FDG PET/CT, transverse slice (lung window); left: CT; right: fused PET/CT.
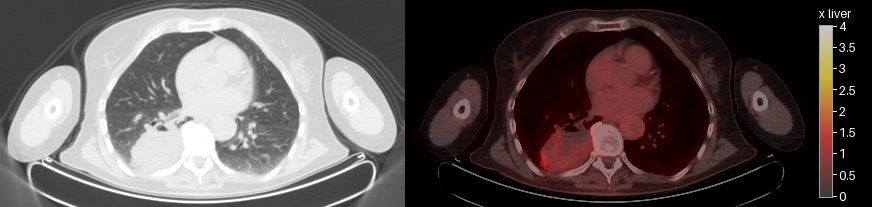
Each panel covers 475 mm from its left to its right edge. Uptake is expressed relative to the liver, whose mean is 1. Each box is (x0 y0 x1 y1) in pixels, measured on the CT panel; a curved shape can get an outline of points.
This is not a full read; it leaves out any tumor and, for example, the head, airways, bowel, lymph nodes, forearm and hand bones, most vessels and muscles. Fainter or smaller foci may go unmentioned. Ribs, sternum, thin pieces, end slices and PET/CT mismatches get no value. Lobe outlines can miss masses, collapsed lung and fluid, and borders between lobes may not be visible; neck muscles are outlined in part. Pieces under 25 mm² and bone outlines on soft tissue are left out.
Thoracic level.
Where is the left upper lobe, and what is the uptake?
Outline 228,28 244,33 280,71 299,110 297,131 260,122 246,113 254,92 254,71 245,53 235,43 214,32; mean uptake 0.2 times the liver's.
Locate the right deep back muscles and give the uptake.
At (167 170 196 185); mean uptake 0.5 times the liver's.
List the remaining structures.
Right middle lobe: (105 44 192 115); mean uptake 0.2 times the liver's
Right ventricle: (201 45 241 72); mean uptake 0.7 times the liver's
Left lower lobe: (215 111 296 174); mean uptake 0.3 times the liver's
Aorta: (211 116 235 139) and (196 67 222 87); mean uptake 0.8 times the liver's
Right ribs: (136 34 154 55) and (108 79 115 91) and (100 101 104 110) and (101 120 106 134) and (106 140 112 153) and (155 153 185 175) and (118 162 133 175)
Left deep back muscles: (204 171 235 184); mean uptake 0.4 times the liver's
Right upper lobe: (142 32 214 52)
Right humerus: (45 99 60 118); mean uptake 0.2 times the liver's
Left atrium: (185 89 240 116); mean uptake 0.8 times the liver's
Sternum: (184 21 215 30)
Left humerus: (343 91 358 110); mean uptake 0.1 times the liver's
Vertebrae (parts of two levels): (190 129 212 155) and (205 159 211 166) and (184 160 193 169) and (193 165 211 180)
Right lower lobe: (106 103 191 170); mean uptake 0.6 times the liver's
Left ribs: (283 74 293 88) and (299 104 304 115) and (298 124 303 137) and (288 145 295 158) and (212 153 229 171) and (261 168 278 180)
Right atrium: (175 54 197 92); mean uptake 0.7 times the liver's
A focus of increased uptake lies in the chest, right of the midline, at (133 156 137 166); peak uptake 1.5 times the liver's mean.